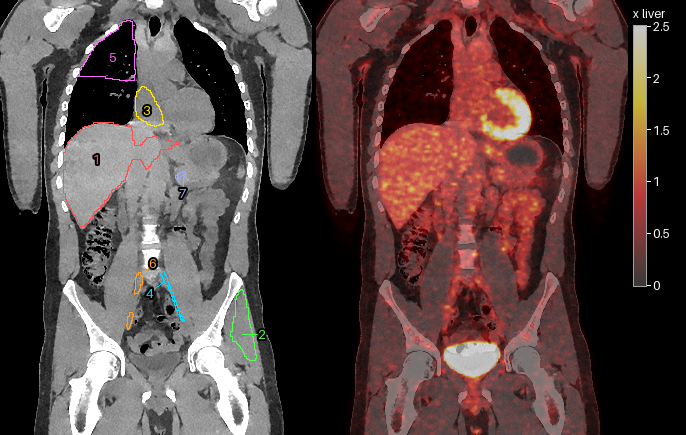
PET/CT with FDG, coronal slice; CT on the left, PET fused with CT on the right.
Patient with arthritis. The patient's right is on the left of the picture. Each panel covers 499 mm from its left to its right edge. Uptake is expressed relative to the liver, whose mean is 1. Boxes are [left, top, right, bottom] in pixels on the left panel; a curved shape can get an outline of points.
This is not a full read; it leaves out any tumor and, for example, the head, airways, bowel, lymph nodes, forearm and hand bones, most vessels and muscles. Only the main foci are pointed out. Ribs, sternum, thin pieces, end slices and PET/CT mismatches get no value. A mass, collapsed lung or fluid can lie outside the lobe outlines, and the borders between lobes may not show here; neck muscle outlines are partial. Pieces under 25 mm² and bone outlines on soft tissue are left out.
The plane lies in the middle of the trunk.
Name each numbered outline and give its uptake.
1: liver, here 1.0 times the whole liver's mean
2: left gluteus medius, mean uptake 0.2 times the liver's
3: right atrium, mean uptake 0.8 times the liver's
4: left iliac artery
5: right upper lobe, mean uptake 0.2 times the liver's
6: right iliac vein
7: portal and splenic vein
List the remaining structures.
Urinary bladder: [129, 352, 179, 371]; peak above 2.5 times the liver's mean, the top of the scale
Left lower lobe: outline 220,126 234,127 245,131 247,150 234,136 224,133 210,133 214,127
Right lower lobe: [65, 94, 131, 144]; mean uptake 0.2 times the liver's
Right middle lobe: [72, 77, 135, 111]; mean uptake 0.2 times the liver's
Left upper lobe: [174, 17, 246, 130]; mean uptake 0.2 times the liver's
Pancreas: [175, 164, 217, 185]; mean uptake 0.7 times the liver's
Spleen: [238, 167, 243, 175]
Stomach: [168, 136, 226, 173]; mean uptake 0.5 times the liver's
Myocardium: outline 182,86 199,87 210,97 215,111 215,120 209,130 198,135 179,135 171,128 172,122 183,130 201,129 207,124 209,118 209,111 204,97 196,91 182,93 178,90; above 2.5 times the liver's mean, the top of the scale
Left atrium: [168, 110, 172, 119]
Left ventricle: [165, 91, 208, 129]; mean uptake 1.4 times the liver's
Aorta: [151, 39, 176, 95] and [149, 160, 167, 210]; mean uptake 0.8 times the liver's
Right iliac artery: [129, 294, 138, 311]
Left external iliac vein: [181, 322, 187, 335]
Left iliac vein: [150, 280, 164, 285]
Inferior vena cava: [124, 160, 145, 216] and [131, 119, 153, 144] and [132, 219, 135, 224]; mean uptake 0.7 times the liver's
Pulmonary artery: [166, 61, 182, 79]; mean uptake 0.8 times the liver's
Right gluteus medius: [52, 295, 75, 379]; mean uptake 0.2 times the liver's
Left gluteus minimus: [223, 305, 241, 361]; mean uptake 0.2 times the liver's
Right gluteus minimus: [71, 309, 87, 370]; mean uptake 0.2 times the liver's
Left iliopsoas: [165, 235, 228, 336]; mean uptake 0.2 times the liver's
Right iliopsoas: [77, 232, 135, 338]; mean uptake 0.2 times the liver's
Left ilium and acetabulum: outline 231,272 235,272 240,277 242,284 238,287 229,302 228,308 225,310 223,324 221,325 220,343 207,346 199,354 194,354 192,358 195,369 191,370 187,359 189,347 196,337 200,336 210,326 224,303 229,291; mean uptake 0.3 times the liver's
Left pubic bone: [165, 385, 174, 400]
Right ilium and acetabulum: outline 66,280 73,281 76,298 90,319 120,347 125,361 122,374 119,373 121,366 111,355 93,354 90,350 90,337 85,322 76,307 63,293 63,286; mean uptake 0.3 times the liver's
Right pubic bone: [142, 390, 150, 401]
Left femur: [196, 347, 248, 434]; mean uptake 0.2 times the liver's
Right femur: [69, 351, 117, 434]; mean uptake 0.2 times the liver's
Left humerus: [257, 0, 276, 14]; mean uptake 0.2 times the liver's
Left scapula: [233, 0, 260, 19]; mean uptake 0.3 times the liver's
Right scapula: [44, 4, 72, 30]; mean uptake 0.4 times the liver's
Vertebrae (parts of three levels): [145, 0, 162, 5] and [146, 224, 150, 226] and [143, 231, 156, 241] and [143, 249, 158, 266]
Right ribs: [105, 24, 117, 35] and [85, 45, 93, 53] and [73, 67, 79, 76] and [66, 85, 71, 93] and [62, 101, 67, 109] and [61, 116, 65, 124] and [59, 132, 64, 144] and [58, 151, 62, 165] and [56, 176, 61, 186] and [62, 201, 67, 210]
Left ribs: [193, 22, 207, 33] and [218, 41, 225, 48] and [232, 64, 237, 73] and [238, 82, 243, 91] and [244, 101, 248, 109] and [247, 117, 250, 128] and [247, 137, 252, 150] and [247, 162, 251, 176] and [243, 189, 246, 200] and [235, 212, 239, 221]
Increased uptake in or close to the urinary bladder lies at [127, 342, 183, 376]; peak above 2.5 times the liver's mean, the top of the scale. The bladder's area of uptake on PET is larger than its outline on the CT.